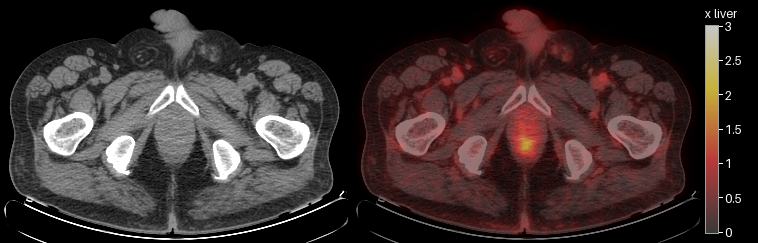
FDG PET/CT, axial view; CT on the left, PET fused with CT on the right.
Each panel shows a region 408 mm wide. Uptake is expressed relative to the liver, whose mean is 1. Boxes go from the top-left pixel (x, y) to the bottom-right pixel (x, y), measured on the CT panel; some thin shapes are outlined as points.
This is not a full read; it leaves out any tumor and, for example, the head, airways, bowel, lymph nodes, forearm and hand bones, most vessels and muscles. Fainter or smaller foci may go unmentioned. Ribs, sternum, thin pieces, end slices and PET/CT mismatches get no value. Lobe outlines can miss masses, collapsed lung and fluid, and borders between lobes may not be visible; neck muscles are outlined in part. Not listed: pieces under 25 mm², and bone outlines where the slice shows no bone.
The slice passes through the pelvis.
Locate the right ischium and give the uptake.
At (106, 135) to (133, 174); mean uptake 0.4 times the liver's.
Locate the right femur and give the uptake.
At (43, 112) to (93, 155); mean uptake 0.4 times the liver's.
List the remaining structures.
Left femur: (256, 115) to (309, 158); mean uptake 0.3 times the liver's
Left pubic bone: (176, 85) to (198, 116); mean uptake 0.4 times the liver's
Right gluteus maximus: (37, 155) to (152, 214); mean uptake 0.3 times the liver's
Left ischium: (213, 140) to (239, 179); mean uptake 0.4 times the liver's
Right iliopsoas: (70, 88) to (92, 110); mean uptake 0.3 times the liver's
Right pubic bone: (148, 85) to (173, 115); mean uptake 0.4 times the liver's
Left gluteus maximus: (192, 161) to (311, 218); mean uptake 0.3 times the liver's
Left iliopsoas: (259, 91) to (279, 112); mean uptake 0.2 times the liver's